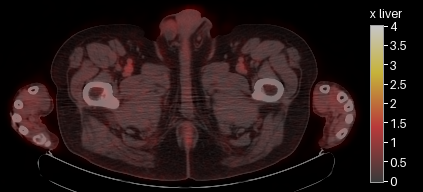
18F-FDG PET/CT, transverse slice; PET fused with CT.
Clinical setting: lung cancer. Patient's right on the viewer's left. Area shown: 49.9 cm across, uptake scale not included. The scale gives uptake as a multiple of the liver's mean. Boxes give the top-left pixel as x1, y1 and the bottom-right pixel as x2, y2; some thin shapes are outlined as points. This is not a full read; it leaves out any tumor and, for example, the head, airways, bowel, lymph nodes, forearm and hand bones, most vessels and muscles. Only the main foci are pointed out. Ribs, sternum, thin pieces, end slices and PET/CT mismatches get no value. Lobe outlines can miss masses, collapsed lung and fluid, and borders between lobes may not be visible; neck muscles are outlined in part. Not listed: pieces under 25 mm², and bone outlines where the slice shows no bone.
Upper thighs.
On this slice:
Left gluteus maximus: outline 274,114 281,115 283,119 279,141 252,161 237,165 226,164 228,158 243,153 250,146 266,120; about 0.2 x liver
Right gluteus maximus: x1=81 y1=118 x2=152 y2=166; about 0.3 x liver
Left femur: x1=252 y1=78 x2=283 y2=101; about 0.3 x liver
Right femur: x1=83 y1=81 x2=118 y2=108; about 0.4 x liver